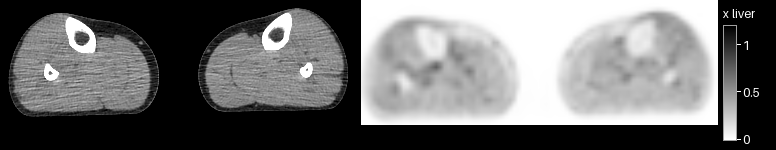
PET/CT with FDG, axial view; CT on the left, PET in inverted gray scale on the right.
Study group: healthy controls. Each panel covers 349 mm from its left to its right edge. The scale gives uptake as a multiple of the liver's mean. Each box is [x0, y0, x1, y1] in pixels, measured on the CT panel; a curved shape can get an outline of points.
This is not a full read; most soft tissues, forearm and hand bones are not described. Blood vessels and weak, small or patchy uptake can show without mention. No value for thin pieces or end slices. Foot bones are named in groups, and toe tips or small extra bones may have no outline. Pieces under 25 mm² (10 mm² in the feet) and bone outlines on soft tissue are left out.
Lower legs.
Structures:
Left fibula: [300, 63, 312, 77]
Right fibula: [44, 64, 58, 80]
Left tibia: [262, 13, 291, 50]; mean uptake 0.1 times the liver's
Right tibia: [65, 17, 95, 53]; mean uptake 0.2 times the liver's